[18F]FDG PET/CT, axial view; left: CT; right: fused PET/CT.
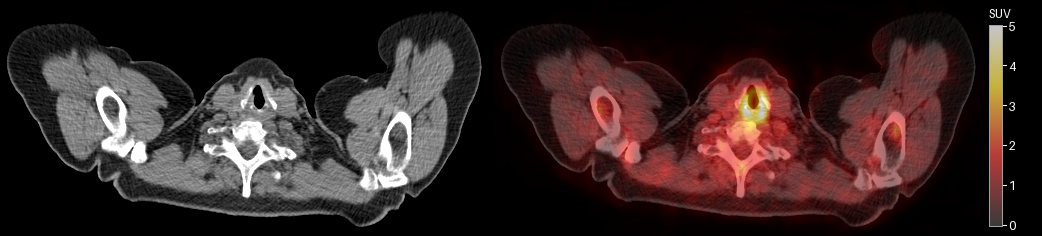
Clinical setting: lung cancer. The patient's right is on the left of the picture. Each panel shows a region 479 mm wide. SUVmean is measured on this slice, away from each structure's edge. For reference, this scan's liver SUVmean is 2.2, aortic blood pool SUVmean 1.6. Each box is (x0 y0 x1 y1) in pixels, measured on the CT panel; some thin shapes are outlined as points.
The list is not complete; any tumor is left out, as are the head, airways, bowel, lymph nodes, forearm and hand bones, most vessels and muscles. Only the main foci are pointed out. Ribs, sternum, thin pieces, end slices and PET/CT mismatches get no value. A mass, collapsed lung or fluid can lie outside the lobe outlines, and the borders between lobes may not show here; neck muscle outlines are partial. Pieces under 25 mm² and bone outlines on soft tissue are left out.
The slice passes through the thoracic inlet.
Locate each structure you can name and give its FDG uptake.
Left deep back muscles, (252 168 276 192), SUVmean 1.1. Right deep back muscles, (212 160 240 187), SUVmean 1.5. Left clavicle: (358 171 377 189). Right clavicle: (131 142 147 161). Left humerus, (375 110 411 174), SUVmean 1.1. Right humerus (96 86 131 140): SUVmean 1.4. Left scapula, (376 168 406 188), SUVmean 0.8. Right scapula (102 136 134 156): SUVmean 0.9. The vertebrae (parts of two levels) are at (208 122 278 139) and outline 224,140 233,143 244,160 257,155 260,143 283,158 266,159 258,164 248,182 250,193 244,196 241,169 237,163 230,156 215,156 209,152 212,146 222,145, SUVmean 2.1. Right rib: (204 145 214 150). The left rib is at (274 145 294 158).
There is a focus of increased uptake in the lower neck, near the midline, next to the spine (peak above SUV 5, the top of the scale), at (245 91 274 124).